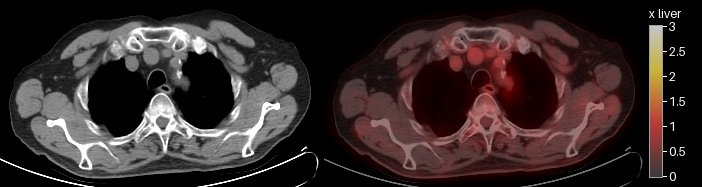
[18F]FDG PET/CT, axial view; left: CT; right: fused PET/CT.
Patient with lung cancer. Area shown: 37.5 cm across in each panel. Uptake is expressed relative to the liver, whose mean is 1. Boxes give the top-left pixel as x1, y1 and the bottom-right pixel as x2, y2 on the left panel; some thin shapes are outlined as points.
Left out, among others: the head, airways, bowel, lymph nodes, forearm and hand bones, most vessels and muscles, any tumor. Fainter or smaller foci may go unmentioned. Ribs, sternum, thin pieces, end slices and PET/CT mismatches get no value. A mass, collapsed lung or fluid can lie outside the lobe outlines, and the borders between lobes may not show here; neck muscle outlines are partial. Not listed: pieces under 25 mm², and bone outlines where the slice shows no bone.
The slice passes through the chest.
Left upper lobe, x1=175 y1=53 x2=231 y2=128, mean uptake 0.2 times the liver's. Right upper lobe, x1=89 y1=60 x2=153 y2=134, mean uptake 0.2 times the liver's. The left deep back muscles are at x1=170 y1=134 x2=193 y2=150, mean uptake 0.4 times the liver's. Right deep back muscles x1=136 y1=136 x2=160 y2=154: mean uptake 0.4 times the liver's. Left clavicle at x1=172 y1=37 x2=187 y2=50. The right clavicle is at x1=124 y1=35 x2=142 y2=50. Left scapula at outline 266,102 277,103 279,107 265,113 262,125 251,143 253,152 245,156 243,148 248,137 244,134 226,136 254,125. Right scapula at outline 58,118 64,120 68,133 76,141 83,144 99,141 104,145 93,144 87,149 90,168 80,166 81,152 68,140 64,130 58,125 47,124 48,120. Sternum: x1=133 y1=27 x2=181 y2=42. Vertebrae (parts of two levels) x1=148 y1=93 x2=174 y2=117 and x1=166 y1=117 x2=189 y2=137 and outline 151,118 155,118 154,121 159,130 155,130 141,140 136,141 138,135 149,124 and x1=155 y1=129 x2=173 y2=151: mean uptake 0.6 times the liver's. The right ribs are at x1=78 y1=83 x2=87 y2=109 and outline 146,116 147,121 145,125 135,137 130,137 127,141 122,143 111,143 116,138 131,134 and x1=87 y1=121 x2=98 y2=134. Left ribs at x1=195 y1=44 x2=216 y2=56 and x1=231 y1=80 x2=240 y2=97 and x1=231 y1=107 x2=238 y2=120 and outline 178,119 197,130 213,129 222,131 217,135 199,135 182,125.